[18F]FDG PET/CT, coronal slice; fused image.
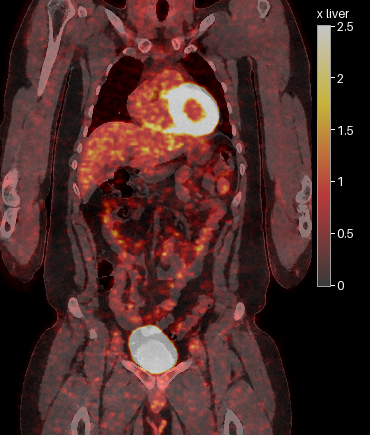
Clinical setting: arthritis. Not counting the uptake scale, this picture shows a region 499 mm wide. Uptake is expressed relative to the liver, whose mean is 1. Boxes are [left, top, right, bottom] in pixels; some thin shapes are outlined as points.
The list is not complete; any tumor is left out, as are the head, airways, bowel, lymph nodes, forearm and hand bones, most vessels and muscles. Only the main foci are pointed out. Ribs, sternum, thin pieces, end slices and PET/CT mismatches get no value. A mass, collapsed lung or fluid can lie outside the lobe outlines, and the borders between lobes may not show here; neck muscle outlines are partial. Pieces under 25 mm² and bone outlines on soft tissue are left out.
The plane lies in the front part of the trunk.
The urinary bladder is at [136, 341, 173, 371], peak above 2.5 times the liver's mean, the top of the scale. The gallbladder is at [95, 162, 115, 183], mean uptake 0.5 times the liver's. The liver is at [77, 121, 193, 203], mean uptake on this slice 1.0 times the whole liver's mean. The right middle lobe is at [88, 86, 134, 131], mean uptake 0.2 times the liver's. Left upper lobe outline 194,52 207,61 213,75 221,84 223,99 228,109 228,123 231,135 227,135 220,128 224,120 220,107 201,88 182,64 182,57: mean uptake 0.2 times the liver's. Right upper lobe, [99, 55, 142, 94], mean uptake 0.2 times the liver's. Pancreas, [152, 166, 174, 180], mean uptake 0.3 times the liver's. The stomach is at [186, 142, 211, 164] and [138, 166, 157, 180], mean uptake 0.6 times the liver's. Left thyroid lobe: [161, 0, 174, 26]. The right thyroid lobe is at [147, 0, 160, 25], mean uptake 0.6 times the liver's. Myocardium outline 183,86 198,89 213,101 217,111 217,121 209,134 185,134 175,124 171,114 171,104 175,92: above 2.5 times the liver's mean, the top of the scale. Right atrium [127, 85, 151, 118]: mean uptake 0.9 times the liver's. The left ventricle is at [182, 92, 211, 130], mean uptake 2.3 times the liver's. The right ventricle is at [143, 74, 182, 134], mean uptake 1.3 times the liver's. Left external iliac or femoral artery: [193, 335, 201, 344]. Right external iliac or femoral artery at [112, 330, 120, 343]. The left external iliac or femoral vein is at [188, 341, 196, 355]. The right external iliac or femoral vein is at [115, 339, 123, 353]. The pulmonary artery is at [163, 70, 177, 75]. Left iliopsoas [204, 310, 231, 396]: mean uptake 0.2 times the liver's. Right iliopsoas [83, 312, 111, 389]: mean uptake 0.3 times the liver's. Left pubic bone outline 180,361 189,361 190,364 178,371 163,390 159,389 157,376 178,365: mean uptake 0.8 times the liver's. Left ilium, [234, 301, 243, 319], mean uptake 0.4 times the liver's. Right pubic bone, outline 122,361 132,361 133,364 153,376 153,386 147,388 137,375 122,364, mean uptake 0.7 times the liver's. The right ilium is at [68, 296, 81, 316] and [90, 329, 95, 338], mean uptake 0.4 times the liver's. The left clavicle is at [199, 12, 213, 30] and [172, 39, 181, 48]. Right clavicle [105, 9, 125, 33] and [136, 39, 150, 51]: mean uptake 0.5 times the liver's. Left femur [224, 407, 242, 434]: mean uptake 0.2 times the liver's. Right femur [71, 405, 90, 434]: mean uptake 0.2 times the liver's. Left humerus, [296, 174, 311, 203] and [258, 0, 268, 15], mean uptake 0.1 times the liver's. Right humerus, outline 49,0 70,0 74,11 62,26 50,71 43,85 43,90 38,95 39,76 49,41 and [1, 169, 18, 206], mean uptake 0.2 times the liver's. The right scapula is at [77, 5, 85, 15]. Right ribs: [122, 47, 128, 53] and [106, 64, 111, 73] and [96, 85, 99, 94] and [88, 104, 93, 116] and [83, 126, 87, 135] and [77, 144, 81, 153] and [71, 161, 76, 169] and [73, 184, 78, 194]. Left ribs at [183, 44, 196, 51] and [209, 61, 215, 69] and [221, 82, 226, 91] and [227, 102, 231, 111] and [232, 125, 234, 135] and [236, 142, 241, 151] and [240, 164, 243, 174] and [232, 191, 240, 205].
Increased uptake in or close to the urinary bladder lies at [129, 325, 176, 373]; peak above 2.5 times the liver's mean, the top of the scale. The bladder's area of uptake on PET is larger than its outline on the CT.